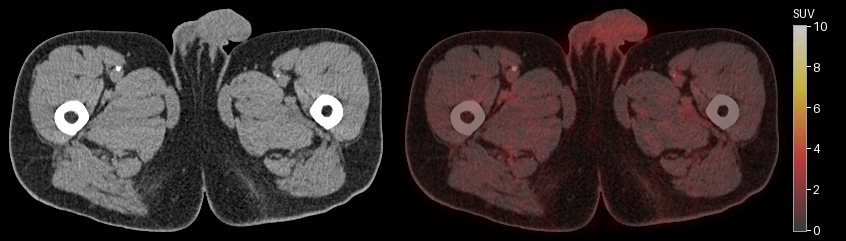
FDG PET/CT, axial slice; left: CT; right: fused PET/CT.
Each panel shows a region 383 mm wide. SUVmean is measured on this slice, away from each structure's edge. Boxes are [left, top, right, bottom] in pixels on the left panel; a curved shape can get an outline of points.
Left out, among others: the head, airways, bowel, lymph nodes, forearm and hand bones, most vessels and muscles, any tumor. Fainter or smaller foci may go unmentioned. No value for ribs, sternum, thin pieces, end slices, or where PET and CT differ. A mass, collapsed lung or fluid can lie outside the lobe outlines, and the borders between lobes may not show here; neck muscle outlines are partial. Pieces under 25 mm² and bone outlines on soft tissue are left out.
Upper thighs.
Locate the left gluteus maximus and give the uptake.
At [284, 144, 340, 194]; mean SUV 0.9.
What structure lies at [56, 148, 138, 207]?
Right gluteus maximus, mean SUV 0.9.
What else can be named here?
Right femur: [54, 100, 88, 134]; mean SUV 0.8
Left femur: [310, 94, 342, 128]; mean SUV 0.6